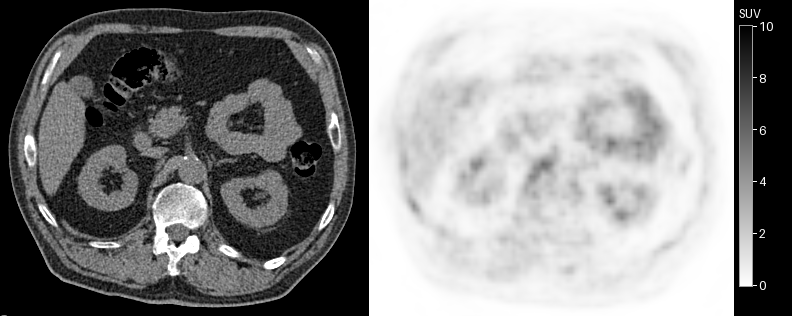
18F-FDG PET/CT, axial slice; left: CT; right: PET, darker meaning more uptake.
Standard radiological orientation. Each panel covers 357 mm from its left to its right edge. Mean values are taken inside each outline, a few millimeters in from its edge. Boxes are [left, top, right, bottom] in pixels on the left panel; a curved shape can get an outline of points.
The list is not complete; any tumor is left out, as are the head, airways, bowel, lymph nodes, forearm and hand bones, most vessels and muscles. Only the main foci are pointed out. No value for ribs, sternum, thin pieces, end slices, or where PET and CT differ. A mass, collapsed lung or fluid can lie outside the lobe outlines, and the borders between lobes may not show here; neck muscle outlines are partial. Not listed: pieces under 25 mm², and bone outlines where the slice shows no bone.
The slice passes through the abdomen.
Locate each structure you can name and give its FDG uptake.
The left adrenal gland is at [216, 159, 235, 165]. Gallbladder [70, 76, 92, 96]: SUVmean 1.6. Left kidney [221, 169, 287, 227]: SUVmean 2.3. The right kidney is at [78, 145, 137, 210], SUVmean 2.0. Liver [38, 82, 84, 195]: SUVmean 1.9. The pancreas is at [148, 106, 181, 138], SUVmean 2.1. Aorta, [178, 157, 206, 182], SUVmean 1.7. The inferior vena cava is at [147, 146, 164, 158]. The portal and splenic vein is at [176, 117, 184, 128]. Left deep back muscles, [185, 250, 261, 290], SUVmean 1.0. Right deep back muscles [76, 245, 166, 281]: SUVmean 1.3. Vertebrae (parts of two levels), [153, 184, 205, 253] and [188, 236, 198, 250] and outline 186,242 195,252 183,253 176,261 176,273 171,275 168,270 171,259 168,253 160,248 163,244 178,248, SUVmean 2.1. The right ribs are at [25, 134, 35, 164] and [39, 205, 57, 225] and [90, 242, 118, 247]. Left ribs: [328, 114, 340, 147] and [321, 203, 334, 227] and [221, 246, 238, 256] and [265, 257, 284, 267].
Increased uptake in or close to the left kidney lies at [238, 195, 244, 203] and [248, 212, 256, 218]; highest among them: peak SUV 5.2 in this picture. On PET there is increased uptake at [103, 160, 112, 169], in or next to the right kidney (peak SUV 4.6 in this picture).
There is increased uptake outside the named organs at [272, 97, 291, 138] and [264, 141, 274, 147] (highest among them: peak SUV 5.0 in this picture). Uptake is also increased at [160, 160, 183, 180] and [238, 138, 247, 151] (highest among them: peak SUV 5.7 in this picture).